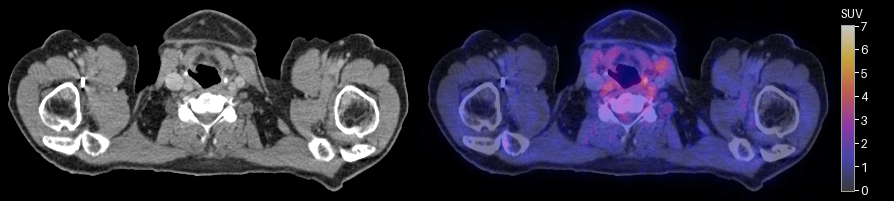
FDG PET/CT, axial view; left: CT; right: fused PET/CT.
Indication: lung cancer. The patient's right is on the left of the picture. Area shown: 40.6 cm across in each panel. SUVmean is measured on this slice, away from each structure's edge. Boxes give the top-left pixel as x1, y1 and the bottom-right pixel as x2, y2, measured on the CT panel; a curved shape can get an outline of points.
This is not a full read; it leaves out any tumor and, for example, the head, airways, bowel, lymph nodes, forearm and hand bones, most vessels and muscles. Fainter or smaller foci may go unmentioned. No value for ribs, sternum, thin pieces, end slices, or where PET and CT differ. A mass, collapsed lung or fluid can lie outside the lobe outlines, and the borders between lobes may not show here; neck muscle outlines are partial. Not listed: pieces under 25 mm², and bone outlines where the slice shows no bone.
Middle of the neck.
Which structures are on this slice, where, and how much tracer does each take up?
| Structure | Location | Uptake |
|---|---|---|
| left deep back muscles (part) | x1=218 y1=130 x2=237 y2=147 | SUVmean 1.1 |
| right deep back muscles (part) | x1=176 y1=131 x2=195 y2=146 | - |
| left clavicle | x1=308 y1=138 x2=333 y2=159 | SUVmean 1.1 |
| right clavicle | x1=82 y1=131 x2=109 y2=154 | SUVmean 1.1 |
| left humerus | x1=333 y1=85 x2=378 y2=137 | SUVmean 0.6 |
| right humerus | x1=39 y1=82 x2=80 y2=132 | SUVmean 0.7 |
| left scapula | x1=341 y1=142 x2=373 y2=161 | SUVmean 0.5 |
| right scapula | x1=44 y1=132 x2=82 y2=154 | SUVmean 0.7 |
| cervical vertebrae (parts of two levels) | x1=181 y1=94 x2=235 y2=110 and x1=218 y1=105 x2=235 y2=118 and x1=179 y1=107 x2=197 y2=120 and x1=179 y1=111 x2=189 y2=120 and x1=221 y1=116 x2=235 y2=121 | SUVmean 2.4 |
A focus of increased uptake lies in the middle of the neck, left of the midline, in front of the spine, at x1=233 y1=60 x2=247 y2=72; peak SUV 3.7 in this picture. Focal uptake in the middle of the neck, left of the midline, next to the spine, at x1=219 y1=76 x2=233 y2=97: peak SUV 3.7 in this picture. A focus of increased uptake lies in the middle of the neck, right of the midline, in front of the spine, at x1=182 y1=81 x2=195 y2=93; peak SUV 3.6 in this picture.